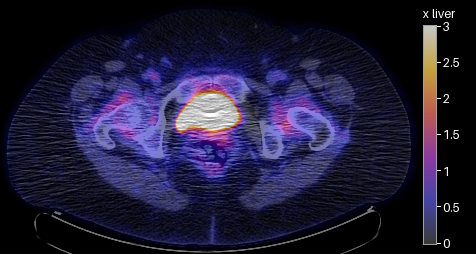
FDG PET/CT, transverse slice; PET fused with CT.
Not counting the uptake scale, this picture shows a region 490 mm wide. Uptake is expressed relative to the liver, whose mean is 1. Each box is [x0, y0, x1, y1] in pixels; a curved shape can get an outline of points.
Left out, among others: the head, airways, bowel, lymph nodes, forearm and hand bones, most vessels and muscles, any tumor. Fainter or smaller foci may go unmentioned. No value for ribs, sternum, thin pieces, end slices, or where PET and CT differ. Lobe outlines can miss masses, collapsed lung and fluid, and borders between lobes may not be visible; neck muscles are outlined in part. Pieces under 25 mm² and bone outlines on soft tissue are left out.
Pelvic level.
| Structure | Location | Uptake |
|---|---|---|
| bladder | [189, 94, 229, 121] | peak above the display maximum of 3 x liver |
| left femoral artery | [279, 73, 284, 78] | - |
| right femoral artery | [142, 71, 150, 79] | - |
| left femoral vein | [267, 73, 276, 83] | - |
| right femoral vein | [150, 73, 159, 84] | - |
| left gluteus maximus | [242, 153, 332, 208] | about 0.3 x liver |
| right gluteus maximus | outline 84,142 112,157 154,172 185,199 184,206 177,209 159,207 118,188 105,179 87,158 82,147 | about 0.3 x liver |
| right gluteus medius | [83, 124, 92, 138] | - |
| left iliopsoas muscle | [287, 80, 312, 103] | about 0.5 x liver |
| right iliopsoas muscle | [117, 78, 139, 94] | about 0.5 x liver |
| left ischium | [259, 120, 283, 158] | about 0.5 x liver |
| left pubis | [216, 75, 248, 103] | about 0.6 x liver |
| right acetabulum, superior pubic ramus and ischium | outline 198,77 208,81 200,86 189,101 171,100 164,108 162,156 157,158 147,155 133,138 156,124 159,103 163,98 184,80 | about 0.6 x liver |
| left femur | [286, 106, 334, 149] | about 0.5 x liver |
| right femur | [94, 99, 150, 148] | about 0.6 x liver |
On PET there is increased uptake at [175, 91, 239, 131], in or next to the bladder (peak above the display maximum of 3 x liver).